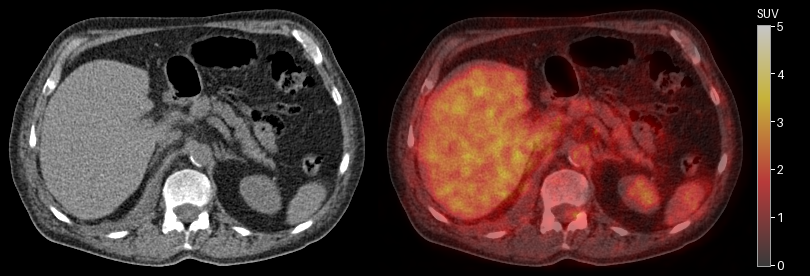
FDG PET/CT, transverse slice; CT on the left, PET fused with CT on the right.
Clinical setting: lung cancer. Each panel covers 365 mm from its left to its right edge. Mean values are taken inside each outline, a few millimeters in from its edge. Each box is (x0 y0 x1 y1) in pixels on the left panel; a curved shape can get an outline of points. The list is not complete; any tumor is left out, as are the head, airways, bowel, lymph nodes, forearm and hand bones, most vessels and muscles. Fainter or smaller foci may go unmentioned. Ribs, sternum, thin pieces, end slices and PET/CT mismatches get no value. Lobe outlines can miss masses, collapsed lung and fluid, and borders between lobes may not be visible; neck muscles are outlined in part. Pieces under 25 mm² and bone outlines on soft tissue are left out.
The slice passes through the abdomen.
[{"structure": "left adrenal gland", "location": "(221 148 244 161)"}, {"structure": "right adrenal gland", "location": "(149 145 165 165)"}, {"structure": "left kidney", "location": "(240 174 281 213)", "uptake": "SUVmean 1.8, below the liver"}, {"structure": "liver", "location": "(40 60 179 219)", "uptake": "SUVmean 2.4"}, {"structure": "pancreas", "location": "outline 198,96 227,103 234,115 244,120 257,147 273,165 245,155 235,138 235,129 222,116 211,110 204,115 192,115 192,100", "uptake": "SUVmean 1.5, below the liver"}, {"structure": "spleen", "location": "(288 182 325 224)", "uptake": "SUVmean 1.7, below the liver"}, {"structure": "stomach", "location": "(163 35 256 102)", "uptake": "SUVmean 0.2, well below the liver"}, {"structure": "aorta", "location": "(189 143 211 164)", "uptake": "SUVmean 1.9, below the liver"}, {"structure": "inferior vena cava", "location": "(157 129 180 144)", "uptake": "SUVmean 2.3, similar to the liver"}, {"structure": "portal and splenic vein", "location": "(208 117 230 139) and (141 119 151 125)"}, {"structure": "left deep back muscles", "location": "(197 228 270 255)", "uptake": "SUVmean 0.7"}, {"structure": "right deep back muscles", "location": "(118 226 180 255)", "uptake": "SUVmean 0.7"}, {"structure": "vertebrae (parts of two levels)", "location": "(161 169 210 232) and (198 211 210 232) and (191 219 204 230) and (169 220 182 230)", "uptake": "SUVmean 1.5"}, {"structure": "right ribs", "location": "(43 79 54 91) and (31 125 34 145) and (51 206 68 221) and (108 231 127 238)"}, {"structure": "left ribs", "location": "(313 48 321 61) and (332 86 341 104) and (340 154 348 171) and (292 220 311 232) and (235 228 251 235)"}]